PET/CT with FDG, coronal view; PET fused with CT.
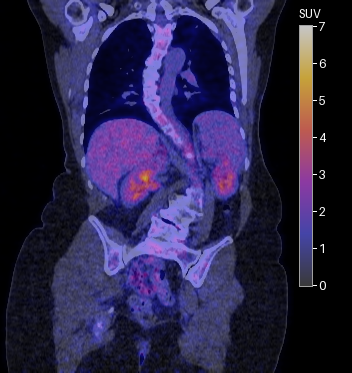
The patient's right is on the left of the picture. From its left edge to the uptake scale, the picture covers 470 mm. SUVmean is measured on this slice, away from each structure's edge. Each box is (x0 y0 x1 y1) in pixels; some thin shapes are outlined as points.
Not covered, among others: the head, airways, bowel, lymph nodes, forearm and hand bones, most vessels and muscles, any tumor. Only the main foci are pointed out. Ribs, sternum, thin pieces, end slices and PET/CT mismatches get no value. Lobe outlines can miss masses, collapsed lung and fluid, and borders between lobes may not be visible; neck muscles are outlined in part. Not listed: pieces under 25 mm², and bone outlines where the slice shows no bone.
The plane lies in the back part of the trunk.
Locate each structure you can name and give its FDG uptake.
[{"structure": "right adrenal gland", "location": "(156 144 163 149)"}, {"structure": "left kidney", "location": "(204 152 237 198)", "uptake": "SUVmean about 2.7"}, {"structure": "right kidney", "location": "(120 154 169 207)", "uptake": "SUVmean about 2.6"}, {"structure": "liver", "location": "(86 118 157 198)", "uptake": "SUVmean about 2.3"}, {"structure": "left lower lobe", "location": "(171 75 233 130) and (182 67 186 70)", "uptake": "SUVmean about 0.8"}, {"structure": "right lower lobe", "location": "(83 73 155 149)", "uptake": "SUVmean about 0.7"}, {"structure": "left upper lobe", "location": "(171 17 227 78)", "uptake": "SUVmean about 0.7"}, {"structure": "right upper lobe", "location": "(88 19 151 89)", "uptake": "SUVmean about 0.6"}, {"structure": "spleen", "location": "(195 111 242 171)", "uptake": "SUVmean about 1.8"}, {"structure": "aorta", "location": "(160 49 184 117) and (173 120 183 134)", "uptake": "SUVmean about 1.5"}, {"structure": "pulmonary artery", "location": "(184 71 195 83)"}, {"structure": "left gluteus maximus", "location": "(180 279 241 368)", "uptake": "SUVmean about 0.6"}, {"structure": "right gluteus maximus", "location": "(53 261 110 368)", "uptake": "SUVmean about 0.6"}, {"structure": "left gluteus medius", "location": "(206 246 235 288)", "uptake": "SUVmean about 0.6"}, {"structure": "right gluteus medius", "location": "(64 221 101 275)", "uptake": "SUVmean about 0.6"}, {"structure": "left psoas", "location": "(195 197 212 237)", "uptake": "SUVmean about 0.8"}, {"structure": "right psoas", "location": "(138 187 170 228)", "uptake": "SUVmean about 0.9"}, {"structure": "right iliacus", "location": "(105 225 122 239)"}, {"structure": "left ilium", "location": "outline 225,236 230,236 230,243 222,246 212,255 200,286 193,286 185,278 189,268 196,265 204,249 214,246", "uptake": "SUVmean about 1.6"}, {"structure": "right ilium", "location": "outline 88,216 96,217 108,237 117,244 122,244 122,267 111,275 105,271 103,242 95,227 88,220", "uptake": "SUVmean about 1.6"}, {"structure": "right ischium", "location": "(97 322 100 327)"}, {"structure": "sacrum", "location": "(123 238 200 275)", "uptake": "SUVmean about 1.8"}, {"structure": "left clavicle", "location": "(206 0 219 8)"}, {"structure": "right clavicle", "location": "(100 4 112 16)"}, {"structure": "left humerus", "location": "(231 0 252 16)", "uptake": "SUVmean about 0.7"}, {"structure": "right humerus", "location": "(65 0 88 25)", "uptake": "SUVmean about 0.8"}, {"structure": "left scapula", "location": "outline 213,6 229,6 235,15 244,17 242,26 246,54 244,104 242,102 240,67 234,37 223,20 212,16", "uptake": "SUVmean about 1.1"}, {"structure": "right scapula", "location": "(73 15 92 40) and (98 9 105 21)", "uptake": "SUVmean about 1.4"}, {"structure": "vertebrae (parts of 18 levels)", "location": "(150 0 154 1) and (159 2 170 10) and (135 4 141 8) and (147 4 156 12) and (165 7 180 18) and (138 11 155 20) and (154 24 171 38) and (152 39 169 53) and (149 51 163 65) and (146 62 158 76) and (143 75 155 87) and (143 90 156 100) and (144 99 160 115) and (152 112 169 128) and (164 124 179 141) and (178 141 183 145) and (185 152 189 155) and (187 154 193 160) and (185 186 202 192) and (182 191 202 215) and (160 199 195 231) and (148 217 184 241)", "uptake": "SUVmean about 1.5"}, {"structure": "right ribs", "location": "(124 13 141 20) and (102 24 117 40) and (148 24 152 31) and (91 49 97 57) and (87 64 92 74) and (84 81 87 91) and (83 97 87 106) and (81 114 84 123) and (81 133 83 143) and (81 156 84 166) and (88 180 92 186) and (103 195 106 198)"}, {"structure": "left ribs", "location": "outline 183,7 187,7 196,15 200,15 204,19 212,22 216,31 213,31 212,28 204,21 199,20 195,16 191,16 190,14 181,14 180,11 and (171 22 175 29) and (221 41 225 50) and (225 54 230 63) and (228 66 233 74) and (229 79 234 87) and (229 92 234 100) and (234 107 237 115) and (240 127 242 136) and (245 157 247 168)"}]
On PET there is increased uptake at (134 195 136 198) and (140 171 148 181), in or next to the right kidney (highest among them: peak SUV 5.5 in this picture).